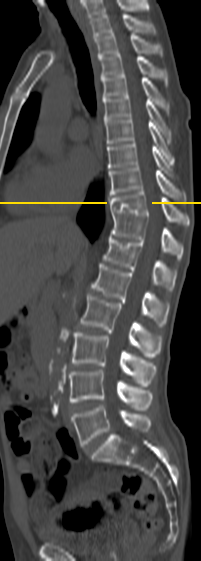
Sagittal CT along the spine; the yellow line, broken over the vertebra, marks the level of the next picture.
The line crosses the T10 vertebral body.
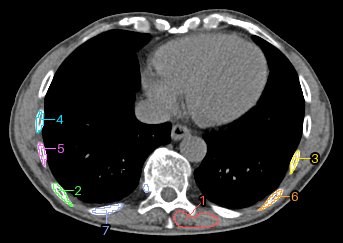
Axial CT, soft-tissue window.
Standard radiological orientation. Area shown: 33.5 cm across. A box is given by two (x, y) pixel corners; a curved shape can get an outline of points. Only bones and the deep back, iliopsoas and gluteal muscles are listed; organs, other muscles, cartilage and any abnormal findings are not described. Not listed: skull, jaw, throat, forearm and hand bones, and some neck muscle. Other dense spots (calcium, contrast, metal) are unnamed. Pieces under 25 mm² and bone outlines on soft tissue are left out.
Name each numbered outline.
1: left deep back muscles
2: right 9th rib
3: left 8th rib
4: right 7th rib
5: right 8th rib
6: left 9th rib
7: right 10th rib
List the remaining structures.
Part of T9: (167, 219)-(171, 227)
T10 vertebra: (138, 148)-(194, 215)
Left 5th rib: (249, 23)-(277, 45)
Left 6th rib: (299, 77)-(309, 101)
Left 7th rib: (304, 117)-(309, 136)
Left 10th rib: (212, 205)-(237, 216)
Right 6th rib: (39, 71)-(52, 96)
Right deep back muscles: (121, 210)-(163, 226)